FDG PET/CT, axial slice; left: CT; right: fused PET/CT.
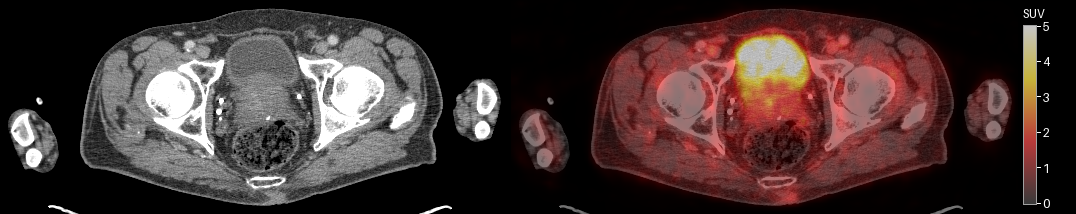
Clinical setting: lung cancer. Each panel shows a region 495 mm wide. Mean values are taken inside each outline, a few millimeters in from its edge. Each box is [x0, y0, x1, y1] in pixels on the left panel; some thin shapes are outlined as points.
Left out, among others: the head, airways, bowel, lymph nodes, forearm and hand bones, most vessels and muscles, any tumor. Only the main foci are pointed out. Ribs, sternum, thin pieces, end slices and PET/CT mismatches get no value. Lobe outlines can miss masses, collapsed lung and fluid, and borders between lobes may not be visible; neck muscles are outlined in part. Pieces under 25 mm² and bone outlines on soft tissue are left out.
Pelvic level.
Urinary bladder [226, 36, 299, 101]: peak over SUV 5, where the scale ends. Left external iliac or femoral artery at [327, 35, 339, 45]. The right external iliac or femoral artery is at [184, 41, 194, 51]. The left external iliac or femoral vein is at [315, 41, 328, 54]. Right external iliac or femoral vein at [195, 46, 209, 57]. Left gluteus maximus, [296, 130, 406, 185], SUVmean about 0.7. Right gluteus maximus [116, 138, 240, 189]: SUVmean about 0.8. The right gluteus medius is at [101, 81, 131, 134], SUVmean about 0.7. Right gluteus minimus at outline 126,83 132,108 148,123 130,122 122,111 122,89. Left iliopsoas [338, 36, 372, 62]: SUVmean about 0.9. The right iliopsoas is at [146, 41, 183, 63], SUVmean about 1.0. Left hip bone around the acetabulum, outline 299,56 304,59 309,59 310,61 329,58 337,61 342,66 331,77 326,79 325,86 323,87 323,94 330,106 333,105 330,100 331,98 332,103 344,112 357,113 358,115 362,115 360,116 361,118 366,119 366,122 362,125 353,126 352,128 335,135 322,148 318,149 313,148 313,146 318,142 319,135 321,134 321,110 319,109 318,93 316,92 315,81 308,75 304,74 299,66, SUVmean about 1.1. Right hip bone around the acetabulum, [159, 59, 223, 152], SUVmean about 1.0. Coccyx or lowest sacrum at [250, 176, 283, 188]. Left femur [330, 66, 384, 117] and [392, 101, 414, 128]: SUVmean about 0.7. Right femur, [145, 69, 194, 118], SUVmean about 0.6.
On PET there is increased uptake at [227, 39, 293, 79], in or next to the urinary bladder (peak over SUV 5, where the scale ends).